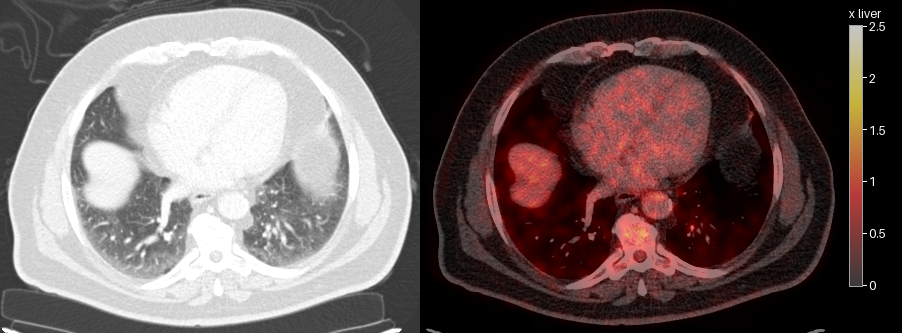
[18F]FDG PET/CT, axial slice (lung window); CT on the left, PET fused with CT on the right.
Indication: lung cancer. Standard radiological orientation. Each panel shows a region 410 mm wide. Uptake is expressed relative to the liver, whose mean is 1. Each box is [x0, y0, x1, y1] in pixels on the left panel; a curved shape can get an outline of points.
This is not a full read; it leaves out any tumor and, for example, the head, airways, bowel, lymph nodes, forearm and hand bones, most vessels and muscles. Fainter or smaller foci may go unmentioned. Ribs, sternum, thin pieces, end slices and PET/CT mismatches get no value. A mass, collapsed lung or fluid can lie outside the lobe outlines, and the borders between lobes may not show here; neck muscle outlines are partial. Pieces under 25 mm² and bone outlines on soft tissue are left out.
Level of the lung bases and upper abdomen.
On this slice:
Liver: [86, 145, 133, 204]; here 0.9 times the whole liver's mean
Lower lobe of the left lung: [243, 142, 348, 267]; about 0.2 x liver
Lower lobe of the right lung: [70, 154, 191, 279]; about 0.3 x liver
Middle lobe of the right lung: [72, 86, 143, 159]; about 0.2 x liver
Upper lobe of the left lung: [327, 114, 343, 144]
Heart muscle: outline 258,75 276,78 283,86 288,97 288,117 282,148 276,159 262,170 247,171 244,166 256,160 269,144 277,114 277,89 263,84 250,91 233,119 217,134 214,144 207,139 207,126 229,95; about 0.4 x liver
Left atrium: [186, 146, 243, 187]; about 0.6 x liver
Right atrium: [146, 108, 205, 171]; about 0.5 x liver
Left ventricle: [215, 85, 277, 165]; about 0.5 x liver
Right ventricle: [169, 65, 257, 131]; about 0.5 x liver
Aorta: [218, 192, 248, 219]; about 0.6 x liver
Left paraspinal muscles: [223, 271, 263, 293]; about 0.3 x liver
Right paraspinal muscles: [172, 272, 213, 296]; about 0.3 x liver
Sternum: [185, 43, 208, 52]
Vertebrae (parts of two levels): [186, 217, 249, 279] and [215, 279, 222, 294]; about 0.9 x liver
Right ribs: [69, 91, 92, 134] and outline 63,177 66,178 71,192 72,207 76,214 77,227 83,244 70,222 64,204 and outline 194,248 197,250 197,256 189,263 180,278 156,288 143,287 171,272
Left ribs: [307, 71, 340, 114] and [349, 146, 357, 199] and outline 235,243 244,253 267,266 300,273 281,277 261,273 251,268 233,251